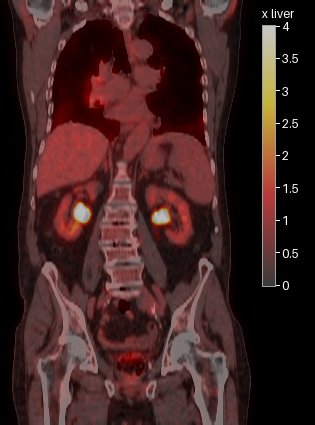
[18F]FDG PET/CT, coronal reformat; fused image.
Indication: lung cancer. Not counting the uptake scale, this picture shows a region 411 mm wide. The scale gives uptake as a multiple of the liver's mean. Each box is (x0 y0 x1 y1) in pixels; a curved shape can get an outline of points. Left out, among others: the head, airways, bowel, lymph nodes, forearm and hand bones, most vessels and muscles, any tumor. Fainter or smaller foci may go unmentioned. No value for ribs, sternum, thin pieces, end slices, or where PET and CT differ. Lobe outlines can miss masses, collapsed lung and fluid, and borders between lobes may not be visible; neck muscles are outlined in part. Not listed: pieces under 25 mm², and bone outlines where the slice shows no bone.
The plane lies in the middle of the trunk.
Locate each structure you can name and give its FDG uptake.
Left adrenal gland: (139 169 147 177). The right adrenal gland is at (99 159 107 171). Left kidney, outline 149,184 152,184 153,187 167,187 168,191 178,194 187,203 193,233 187,237 185,243 172,243 165,233 165,231 172,231 173,234 178,234 181,230 182,219 177,205 168,202 164,196 158,196 155,202 152,203 151,208 146,205 145,191, mean uptake 1.1 times the liver's. The right kidney is at (53 194 81 240) and (74 181 103 199), mean uptake 1.3 times the liver's. Liver, (37 122 107 196), mean uptake on this slice 1.1 times the whole liver's mean. Left lower lobe (146 100 205 143): mean uptake 0.5 times the liver's. The right lower lobe is at (53 106 118 140), mean uptake 0.7 times the liver's. Right middle lobe, (54 91 88 111), mean uptake 0.6 times the liver's. The left upper lobe is at (139 16 201 108), mean uptake 0.2 times the liver's. Right upper lobe (54 22 110 99): mean uptake 0.4 times the liver's. Pancreas: (168 178 178 186). Spleen (145 131 212 202): mean uptake 0.7 times the liver's. Stomach, (142 150 163 168), mean uptake 0.8 times the liver's. Left atrium, (112 94 145 121), mean uptake 0.8 times the liver's. Aorta (123 122 150 158) and (132 41 152 58): mean uptake 0.8 times the liver's. Left iliac artery: (153 287 164 308). The right iliac artery is at (87 297 94 318). The left iliac vein is at (138 287 153 305) and (155 303 163 315). Right iliac vein: (97 291 104 308). Pulmonary artery, (93 75 128 99) and (135 69 155 83), mean uptake 0.8 times the liver's. Left gluteus medius, (204 272 231 346), mean uptake 0.3 times the liver's. The right gluteus medius is at (24 275 50 361), mean uptake 0.3 times the liver's. The left gluteus minimus is at (194 294 212 349), mean uptake 0.4 times the liver's. The right gluteus minimus is at outline 51,297 55,297 59,303 63,321 56,343 44,355 41,355 43,347 48,343 53,327, mean uptake 0.4 times the liver's. Left psoas, (138 216 164 286), mean uptake 0.3 times the liver's. The left iliopsoas is at (168 275 197 308), mean uptake 0.3 times the liver's. Right iliopsoas outline 94,225 97,228 97,249 100,253 99,277 90,291 85,308 79,308 78,305 63,296 61,284 66,287 67,291 72,291 73,287 84,286 83,266: mean uptake 0.3 times the liver's. The left ilium and acetabulum are at outline 200,259 207,259 212,268 203,284 194,309 193,330 199,340 198,343 182,343 181,346 174,349 173,355 181,368 176,368 175,371 166,371 165,374 162,374 163,353 171,330 172,316 176,309 192,296 198,286, mean uptake 0.3 times the liver's. Left inferior pubic (ischiopubic) ramus and ischium: (146 381 156 399). The right ilium and acetabulum are at outline 45,262 52,262 57,275 58,290 61,291 62,296 69,300 70,303 74,303 82,312 85,330 96,359 96,371 82,368 84,353 78,346 74,346 73,343 59,343 64,324 62,309 53,293 50,281 42,274, mean uptake 0.4 times the liver's. Right inferior pubic (ischiopubic) ramus and ischium: (105 381 113 396). The sacrum is at (114 291 138 299). The left clavicle is at (162 0 171 8). Right clavicle at (76 0 86 8). Left femur, (171 337 227 424), mean uptake 0.2 times the liver's. Right femur (38 341 85 424): mean uptake 0.3 times the liver's. Left humerus, (200 0 227 15), mean uptake 0.1 times the liver's. Right humerus, (26 0 54 15), mean uptake 0.1 times the liver's. Right scapula at (34 16 50 27) and (62 0 69 5) and (31 94 33 99). The vertebrae (parts of 9 levels) are at (109 0 127 2) and (112 3 132 18) and (117 16 132 27) and (115 162 128 180) and (108 184 134 202) and (103 206 135 224) and (100 225 135 243) and (103 244 140 265) and (107 266 143 286), mean uptake 0.7 times the liver's. Right ribs at (73 22 85 30) and (59 41 64 49) and (51 62 55 71) and (48 78 52 86) and (46 91 50 99) and (48 103 52 115) and (47 119 50 130) and (40 141 43 152) and (33 166 36 177) and (31 197 33 208). Left ribs at (160 9 172 21) and (185 28 192 36) and (195 44 200 52) and (201 59 205 68) and (202 75 206 83) and (202 91 207 102) and (203 109 206 121) and (205 131 208 146) and (211 159 214 174) and (213 197 216 205).
On PET there is increased uptake at (152 209 170 224), in or next to the left kidney (peak above 4 times the liver's mean, the top of the scale). On PET there is increased uptake at (73 203 91 227), in or next to the right kidney (peak above 4 times the liver's mean, the top of the scale).
A focus of increased uptake lies in the chest, right of the midline, next to the pulmonary artery, at (97 78 100 83); peak uptake 1.6 times the liver's mean. A focus of increased uptake lies in the chest, right of the midline, next to the right middle lobe and the pulmonary artery, at (87 94 93 102); peak uptake 1.6 times the liver's mean. A focus of increased uptake lies in the chest, right of the midline, next to the pulmonary artery and the right lower lobe, at (97 100 101 102); peak uptake 1.4 times the liver's mean.